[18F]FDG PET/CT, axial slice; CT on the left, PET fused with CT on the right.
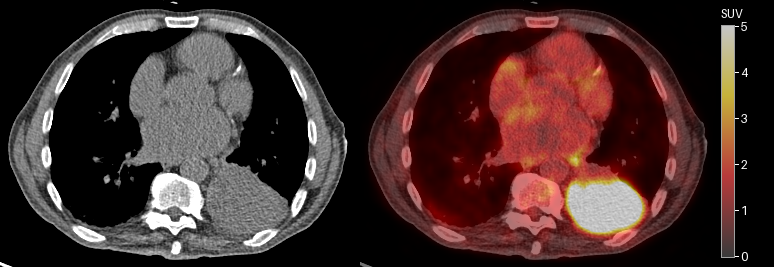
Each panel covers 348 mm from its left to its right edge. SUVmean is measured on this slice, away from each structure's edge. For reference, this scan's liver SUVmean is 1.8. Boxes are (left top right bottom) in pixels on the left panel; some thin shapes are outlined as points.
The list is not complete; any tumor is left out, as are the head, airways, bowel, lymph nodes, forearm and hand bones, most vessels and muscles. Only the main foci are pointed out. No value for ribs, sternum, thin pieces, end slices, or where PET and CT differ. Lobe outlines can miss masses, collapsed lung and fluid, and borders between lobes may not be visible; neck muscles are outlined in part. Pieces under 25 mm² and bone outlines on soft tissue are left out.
Thoracic level.
| Structure | Location | Uptake |
|---|---|---|
| right lower lobe | (51 133 161 227) | SUVmean about 0.8, below the liver |
| right middle lobe | (51 28 188 158) | SUVmean about 0.5, well below the liver |
| left upper lobe | (226 34 307 204) | SUVmean about 0.5, well below the liver |
| right upper lobe | (106 30 162 42) | - |
| myocardium | (217 76 254 118) | SUVmean about 1.9, similar to the liver |
| left atrium | (145 108 228 158) | SUVmean about 1.5, below the liver |
| right atrium | (129 57 165 115) | SUVmean about 1.9, similar to the liver |
| right ventricle | (177 34 233 78) | SUVmean about 1.6, similar to the liver |
| aorta | (166 76 202 105) and (180 159 208 181) | SUVmean about 1.5, below the liver |
| left deep back muscles | (182 231 222 250) | SUVmean about 0.7 |
| right deep back muscles | (126 231 170 249) | SUVmean about 0.8 |
| sternum | (164 16 198 27) | - |
| vertebrae (parts of three levels) | (154 175 199 212) and (151 213 162 216) and (149 217 194 233) and (172 242 179 253) | SUVmean about 1.9 |
| right ribs | (97 26 121 42) and (55 65 71 93) and (43 111 51 132) and (42 148 50 167) and (48 183 61 209) and (74 227 104 241) | - |
| left ribs | (245 28 253 35) and (291 70 305 99) and (308 120 315 144) and (305 159 315 179) and (292 191 305 216) and (245 230 275 246) | - |
Increased uptake in the chest, left of the midline, next to a left rib and the left upper lobe covers (205 177 285 234) (peak over SUV 5, where the scale ends).